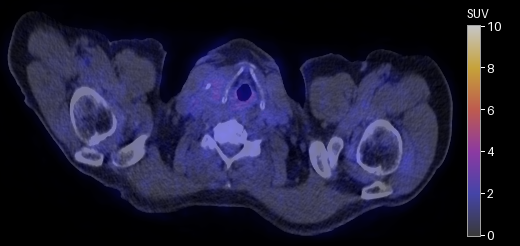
PET/CT with FDG, transverse slice; fused image.
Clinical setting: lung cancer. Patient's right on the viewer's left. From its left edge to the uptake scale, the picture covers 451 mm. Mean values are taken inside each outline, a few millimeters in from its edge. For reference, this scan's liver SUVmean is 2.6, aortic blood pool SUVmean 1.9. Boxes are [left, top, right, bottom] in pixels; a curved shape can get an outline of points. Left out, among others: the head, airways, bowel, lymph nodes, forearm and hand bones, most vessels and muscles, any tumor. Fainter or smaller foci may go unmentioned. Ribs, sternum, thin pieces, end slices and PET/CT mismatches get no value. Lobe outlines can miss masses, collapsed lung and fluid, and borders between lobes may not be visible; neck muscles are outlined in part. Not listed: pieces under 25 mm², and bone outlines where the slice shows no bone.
Middle of the neck.
Outlined structures:
Left deep back muscles (part): [235, 161, 260, 183]; SUVmean 1.2
Right deep back muscles (part): [189, 156, 216, 177]; SUVmean 1.1
Left clavicle: [310, 142, 335, 179]; SUVmean 0.9
Right clavicle: [113, 135, 146, 165]; SUVmean 0.7
Left humerus: [356, 118, 401, 176]; SUVmean 1.0
Right humerus: [70, 86, 116, 145]; SUVmean 0.9
Left scapula: [362, 177, 391, 198] and [326, 138, 342, 169]; SUVmean 0.8
Right scapula: [76, 144, 103, 165]; SUVmean 0.9
Cervical vertebrae (parts of two levels): [217, 121, 242, 138] and outline 215,127 229,139 239,138 243,131 247,133 246,142 260,139 259,153 238,157 228,166 214,147 201,146 204,134 208,134 228,158 236,156 243,149 244,142 218,141; SUVmean 1.6